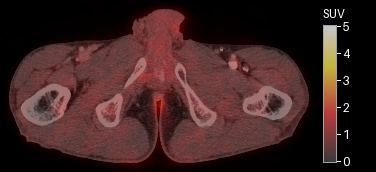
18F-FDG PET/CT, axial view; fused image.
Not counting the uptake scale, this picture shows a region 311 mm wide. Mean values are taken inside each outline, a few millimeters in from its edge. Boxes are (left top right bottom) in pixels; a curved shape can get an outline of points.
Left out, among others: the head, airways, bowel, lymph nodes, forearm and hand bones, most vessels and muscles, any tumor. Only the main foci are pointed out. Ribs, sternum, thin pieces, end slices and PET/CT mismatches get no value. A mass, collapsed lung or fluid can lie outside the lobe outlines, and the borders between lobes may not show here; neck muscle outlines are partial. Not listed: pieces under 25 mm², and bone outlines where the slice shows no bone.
Pelvic level.
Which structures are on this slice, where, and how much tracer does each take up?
Left gluteus maximus (175 120 276 157): SUVmean about 0.6. The right gluteus maximus is at (40 120 145 154), SUVmean about 0.6. The right iliopsoas is at (54 66 73 82). Left inferior pubic (ischiopubic) ramus and ischium outline 178,63 185,69 191,90 206,108 214,112 210,125 198,125 192,117 175,74: SUVmean about 0.8. Right ischium (95 92 122 127): SUVmean about 0.9. The right inferior pubic (ischiopubic) ramus and ischium are at (124 58 145 87). The left femur is at (243 86 291 119), SUVmean about 0.5. Right femur (21 84 70 125): SUVmean about 0.4.